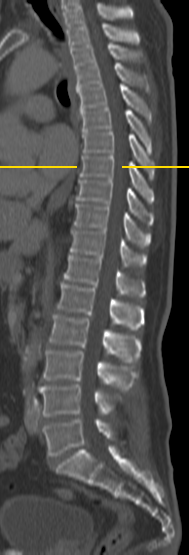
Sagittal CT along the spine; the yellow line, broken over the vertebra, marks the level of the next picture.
The line runs through the body of T8.
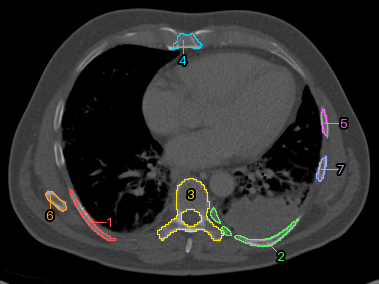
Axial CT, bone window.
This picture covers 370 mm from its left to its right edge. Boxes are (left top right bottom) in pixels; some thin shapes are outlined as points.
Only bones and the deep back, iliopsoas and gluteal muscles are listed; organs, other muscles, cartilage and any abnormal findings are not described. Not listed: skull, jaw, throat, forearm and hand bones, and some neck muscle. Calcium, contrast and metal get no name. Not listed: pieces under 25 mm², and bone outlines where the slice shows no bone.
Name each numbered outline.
1: right 8th rib
2: left 8th rib
3: T8 vertebra
4: sternum
5: left 6th rib
6: right scapula
7: left 7th rib
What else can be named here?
Part of T7: (187 238 192 252)
Left 5th rib: (271 44 304 77)
Right 5th rib: (76 48 101 71)
Right 6th rib: (54 102 63 131)
Right 7th rib: (54 142 64 168)
Left deep back muscles: (194 233 235 255)
Right deep back muscles: (142 233 184 255)